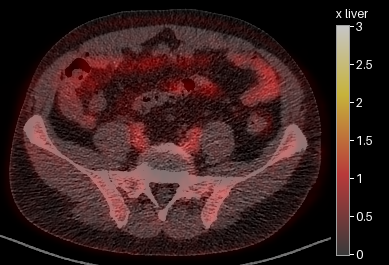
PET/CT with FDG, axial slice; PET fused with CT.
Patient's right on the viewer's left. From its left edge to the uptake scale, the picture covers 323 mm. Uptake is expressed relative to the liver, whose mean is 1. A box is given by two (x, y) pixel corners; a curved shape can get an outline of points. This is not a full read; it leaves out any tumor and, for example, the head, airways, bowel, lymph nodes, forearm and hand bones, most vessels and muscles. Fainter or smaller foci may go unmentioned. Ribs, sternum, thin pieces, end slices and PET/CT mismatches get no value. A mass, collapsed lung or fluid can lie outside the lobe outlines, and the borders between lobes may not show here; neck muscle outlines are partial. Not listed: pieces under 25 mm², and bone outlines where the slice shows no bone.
The slice passes through the pelvis.
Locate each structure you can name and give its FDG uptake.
Left iliac artery at (187, 128)-(198, 137). Right iliac artery at (131, 122)-(144, 135). Left iliac vein at (181, 138)-(200, 152). Right iliac vein at (133, 136)-(147, 147). Left deep back muscles, (167, 205)-(200, 237), mean uptake 0.2 times the liver's. Right deep back muscles, (130, 202)-(158, 235), mean uptake 0.2 times the liver's. Right gluteus maximus (68, 205)-(107, 227): mean uptake 0.2 times the liver's. The left gluteus medius is at outline (293, 155) (298, 156) (297, 166) (277, 191) (240, 214) (225, 215) (222, 212) (225, 201) (239, 185) (263, 175) (282, 159), mean uptake 0.2 times the liver's. Right gluteus medius, (28, 147)-(106, 209), mean uptake 0.3 times the liver's. Left iliopsoas (197, 122)-(284, 172): mean uptake 0.2 times the liver's. The right iliopsoas is at (50, 122)-(129, 167), mean uptake 0.2 times the liver's. Left ilium, outline (293, 122) (303, 133) (306, 147) (252, 177) (237, 181) (216, 210) (215, 220) (205, 227) (202, 208) (221, 183) (221, 178) (247, 175) (261, 167) (278, 149) (285, 128), mean uptake 0.6 times the liver's. Right ilium, outline (33, 115) (41, 116) (47, 135) (62, 153) (91, 170) (106, 170) (110, 183) (129, 210) (124, 226) (117, 226) (110, 215) (107, 199) (86, 174) (69, 161) (31, 143) (24, 127), mean uptake 0.6 times the liver's. Sacrum outline (141, 162) (161, 170) (184, 168) (191, 175) (220, 176) (220, 181) (215, 189) (208, 187) (198, 198) (176, 198) (162, 220) (159, 210) (174, 197) (178, 183) (149, 182) (150, 194) (158, 206) (144, 192) (130, 197) (123, 187) (111, 183) (108, 172) (130, 172): mean uptake 0.5 times the liver's. Vertebra at (157, 144)-(186, 155).